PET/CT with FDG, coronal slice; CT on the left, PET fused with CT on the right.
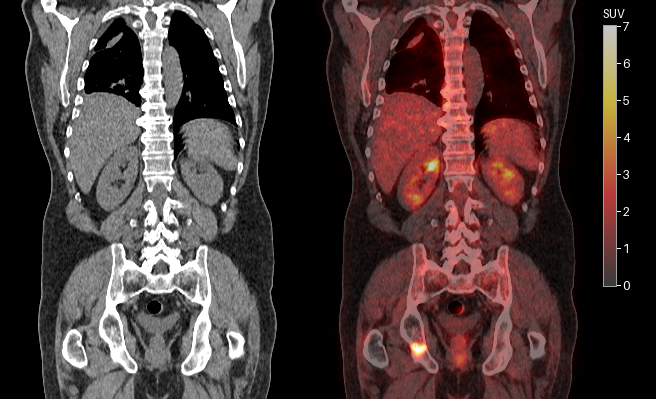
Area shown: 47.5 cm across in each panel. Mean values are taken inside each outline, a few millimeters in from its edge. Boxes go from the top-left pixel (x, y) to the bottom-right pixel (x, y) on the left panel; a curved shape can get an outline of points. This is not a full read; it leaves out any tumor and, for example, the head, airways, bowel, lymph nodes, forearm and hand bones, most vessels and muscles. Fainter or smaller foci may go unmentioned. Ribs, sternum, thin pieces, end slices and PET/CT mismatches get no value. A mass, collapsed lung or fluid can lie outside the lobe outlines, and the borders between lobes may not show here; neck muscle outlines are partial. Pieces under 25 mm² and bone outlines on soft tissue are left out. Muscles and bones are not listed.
The plane lies in the back part of the trunk.
| Structure | Location | Uptake |
|---|---|---|
| left kidney | (180, 157) to (223, 205) | SUVmean about 2.4 |
| right kidney | (96, 146) to (137, 211) | SUVmean about 2.3 |
| liver | (70, 94) to (138, 192) | SUVmean about 1.8 |
| left lower lobe | outline (168, 32) (175, 34) (188, 43) (210, 47) (210, 50) (201, 53) (198, 59) (208, 75) (221, 77) (226, 100) (235, 122) (234, 125) (222, 117) (209, 117) (208, 115) (207, 117) (193, 117) (181, 123) (177, 127) (176, 136) (179, 137) (177, 141) (179, 142) (180, 140) (178, 147) (182, 147) (176, 156) (174, 149) (174, 114) (188, 75) (185, 72) (183, 78) (180, 56) (177, 49) (170, 44) | SUVmean about 0.5 |
| right lower lobe | (84, 43) to (142, 106) | SUVmean about 0.6 |
| left upper lobe | (169, 13) to (209, 46) and (199, 51) to (220, 76) | SUVmean about 0.5 |
| right upper lobe | outline (118, 19) (121, 19) (122, 25) (129, 28) (134, 34) (137, 44) (118, 42) (123, 35) (123, 30) (119, 29) (115, 35) (105, 41) (102, 48) (94, 50) (98, 39) | SUVmean about 0.7 |
| spleen | (181, 118) to (236, 169) | SUVmean about 1.9 |
| aorta | (161, 45) to (182, 108) | SUVmean about 1.2 |
Increased uptake in or close to the left kidney lies at (194, 163) to (199, 166) and (203, 169) to (210, 175); brightest of these: peak SUV 4.7 in this picture. Increased uptake in or close to the right kidney lies at (112, 197) to (116, 198) and (124, 159) to (136, 171); brightest of these: peak over SUV 7, where the scale ends.
Focal uptake in the right ischium, at (111, 343) to (124, 355): peak over SUV 7, where the scale ends. Focal uptake in the chest, right of the midline, next to the spine and the right lower lobe, at (141, 97) to (143, 104): peak SUV 3.1 in this picture. There is a focus of increased uptake in the chest, right of the midline, next to the right lower lobe and the spine (peak SUV 2.8 in this picture), at (141, 47) to (143, 51). Focal uptake in the chest, right of the midline, next to the spine and the right lower lobe, at (143, 82) to (144, 85): peak SUV 2.7 in this picture. At the edge of a vertebra, degenerative change or muscle can take up FDG; infection, inflammation or a tumor can look the same.